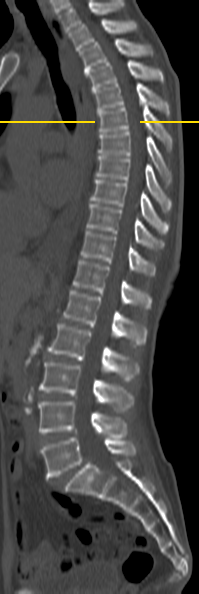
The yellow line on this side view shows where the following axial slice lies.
The line runs through the body of T6.
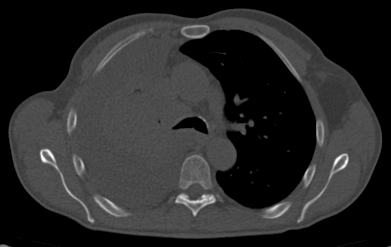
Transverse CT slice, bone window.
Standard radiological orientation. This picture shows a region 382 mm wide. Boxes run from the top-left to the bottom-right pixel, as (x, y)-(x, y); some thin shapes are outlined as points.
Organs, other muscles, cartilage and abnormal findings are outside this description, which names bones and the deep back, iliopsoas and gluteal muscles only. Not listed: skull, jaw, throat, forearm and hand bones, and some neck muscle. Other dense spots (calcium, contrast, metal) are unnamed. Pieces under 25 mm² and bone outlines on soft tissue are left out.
| Structure | Location |
|---|---|
| T6 | (179, 155)-(210, 188) and (174, 195)-(215, 215) |
| left rib 3 | (260, 36)-(301, 81) |
| left rib 4 | (316, 121)-(322, 146) |
| left rib 5 | (303, 165)-(315, 188) |
| left rib 6 | (262, 202)-(290, 217) |
| right rib 3 | (96, 33)-(141, 72) |
| right rib 4 | (68, 110)-(76, 135) |
| right rib 5 | (74, 155)-(84, 177) |
| right rib 6 | outline (98, 194) (131, 213) (120, 216) (109, 213) (94, 198) |
| sternum | (181, 25)-(209, 38) |
| left scapula | outline (342, 153) (348, 155) (346, 166) (332, 175) (323, 192) (308, 206) (299, 221) (304, 205) (324, 187) (335, 158) |
| right scapula | outline (44, 148) (52, 152) (68, 189) (86, 206) (93, 219) (92, 222) (88, 219) (83, 206) (66, 191) (57, 170) (41, 160) (39, 153) |
| left paraspinal muscles | (199, 207)-(235, 228) |
| right paraspinal muscles | (156, 206)-(190, 226) |